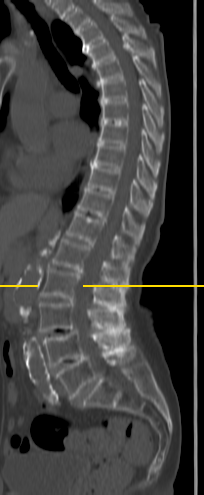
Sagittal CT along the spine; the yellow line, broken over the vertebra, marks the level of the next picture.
The line runs through the body of L2.
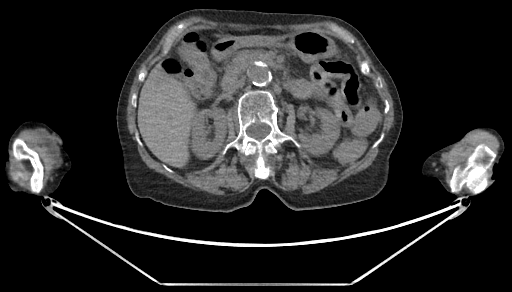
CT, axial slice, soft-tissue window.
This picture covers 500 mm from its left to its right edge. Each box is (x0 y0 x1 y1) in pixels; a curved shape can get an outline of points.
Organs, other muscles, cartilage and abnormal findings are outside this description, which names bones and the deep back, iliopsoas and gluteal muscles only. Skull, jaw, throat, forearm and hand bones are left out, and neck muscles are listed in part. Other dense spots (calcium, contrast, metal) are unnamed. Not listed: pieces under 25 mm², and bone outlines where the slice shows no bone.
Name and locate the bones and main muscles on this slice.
On this slice:
- Part of L1: (256 158 268 178) and (245 144 255 153) and (265 143 275 153)
- L2 vertebra: outline 255,91 270,94 277,110 277,128 297,145 285,139 277,146 265,139 271,126 258,121 244,130 252,139 246,143 244,151 240,152 235,146 225,149 240,132 240,98
- Left 8th rib: (362 65 368 73)
- Left 9th rib: (376 79 382 87)
- Left 10th rib: (385 101 388 111)
- Left 11th rib: (374 135 383 146)
- Right 10th rib: (132 95 135 106)
- Left humerus: (451 145 494 189)
- Right humerus: (14 139 42 190)
- Left deep back muscles: (269 149 329 190)
- Right deep back muscles: (192 156 252 190)
- Left psoas: (286 107 293 131)
- Right psoas: (229 122 233 133)